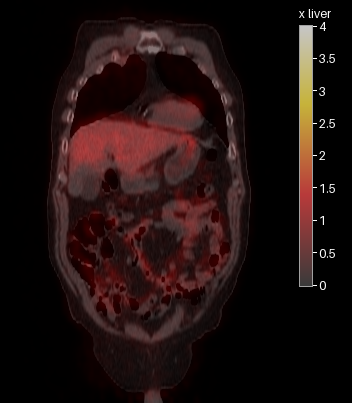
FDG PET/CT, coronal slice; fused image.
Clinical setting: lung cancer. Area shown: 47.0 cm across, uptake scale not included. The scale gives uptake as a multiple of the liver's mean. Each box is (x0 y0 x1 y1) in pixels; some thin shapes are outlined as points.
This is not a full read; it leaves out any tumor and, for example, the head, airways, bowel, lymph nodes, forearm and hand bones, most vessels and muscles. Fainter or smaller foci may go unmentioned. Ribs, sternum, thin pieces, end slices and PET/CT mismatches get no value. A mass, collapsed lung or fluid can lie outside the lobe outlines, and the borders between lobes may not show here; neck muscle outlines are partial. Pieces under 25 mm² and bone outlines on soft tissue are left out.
The plane lies in the front part of the trunk.
On this slice:
- Gallbladder: (82 175 99 199); mean uptake 0.2 times the liver's
- Liver: (68 122 185 196); mean uptake on this slice 0.9 times the whole liver's mean
- Right lower lobe: (70 125 78 133)
- Right middle lobe: (72 75 137 124); mean uptake 0.2 times the liver's
- Left upper lobe: outline 159,53 166,53 167,56 185,56 190,62 194,62 199,71 211,81 221,100 227,143 224,137 220,136 214,122 206,118 205,112 196,102 193,102 188,96 184,96 183,93 179,93 178,90 172,90 172,87 165,83 157,65; mean uptake 0.2 times the liver's
- Right upper lobe: (99 56 144 90); mean uptake 0.2 times the liver's
- Pancreas: (146 166 154 177)
- Stomach: (165 137 199 183) and (121 172 157 193); mean uptake 0.5 times the liver's
- Myocardium: (182 106 204 127)
- Left ventricle: (190 112 199 124)
- Right ventricle: (148 97 191 130); mean uptake 0.5 times the liver's
- Sternum: (137 31 161 52)
- Right ribs: (112 53 115 58) and (97 66 101 74) and (80 78 86 83) and (72 91 77 99) and (67 112 72 121) and (62 141 66 152)
- Left ribs: (213 81 218 86) and (221 94 226 105) and (227 112 232 127) and (228 144 235 158)